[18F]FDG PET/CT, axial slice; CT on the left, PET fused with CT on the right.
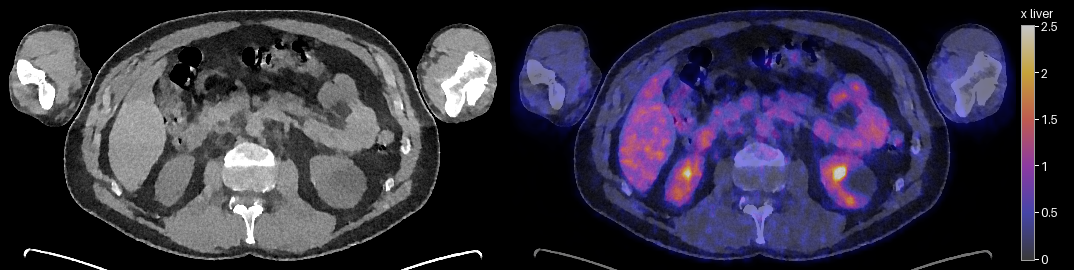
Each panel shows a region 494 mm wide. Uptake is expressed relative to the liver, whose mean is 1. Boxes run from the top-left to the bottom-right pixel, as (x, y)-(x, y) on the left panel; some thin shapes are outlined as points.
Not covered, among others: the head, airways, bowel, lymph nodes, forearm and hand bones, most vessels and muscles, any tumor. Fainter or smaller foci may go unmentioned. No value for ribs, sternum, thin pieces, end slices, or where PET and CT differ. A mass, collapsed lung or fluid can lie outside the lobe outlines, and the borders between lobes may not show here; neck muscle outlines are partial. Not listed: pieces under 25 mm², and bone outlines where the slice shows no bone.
Abdomen.
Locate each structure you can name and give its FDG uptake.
On this slice:
Left kidney: (310, 155)-(365, 206); about 1.0 x liver
Right kidney: (156, 155)-(192, 203); about 1.4 x liver
Liver: (108, 60)-(164, 190); here 1.0 times the whole liver's mean
Pancreas: (200, 101)-(235, 125); about 0.6 x liver
Aorta: (245, 114)-(264, 136); about 0.8 x liver
IVC: (216, 124)-(229, 133)
Left paraspinal muscles: (256, 210)-(329, 248); about 0.2 x liver
Right paraspinal muscles: (169, 209)-(243, 248); about 0.2 x liver
Left psoas muscle: (279, 161)-(295, 197); about 0.2 x liver
Right psoas muscle: (204, 159)-(218, 192); about 0.2 x liver
Left humerus: (440, 51)-(491, 116); about 0.2 x liver
Right humerus: (16, 58)-(55, 110); about 0.3 x liver
Vertebrae (parts of two levels): (224, 143)-(275, 173) and (228, 197)-(235, 208) and (233, 204)-(262, 242); about 0.6 x liver
Right rib: (112, 181)-(120, 195)
Left ribs: (401, 141)-(409, 152) and (386, 178)-(392, 189)
On PET there is increased uptake at (323, 166)-(335, 179), in or next to the left kidney (peak above the display maximum of 2.5 x liver). Increased uptake in or close to the right kidney lies at (173, 168)-(180, 178); peak above the display maximum of 2.5 x liver.